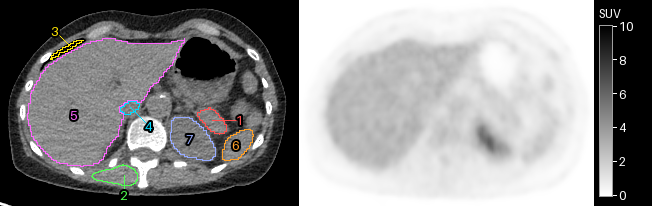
PET/CT with FDG, axial slice; left: CT; right: PET, darker meaning more uptake.
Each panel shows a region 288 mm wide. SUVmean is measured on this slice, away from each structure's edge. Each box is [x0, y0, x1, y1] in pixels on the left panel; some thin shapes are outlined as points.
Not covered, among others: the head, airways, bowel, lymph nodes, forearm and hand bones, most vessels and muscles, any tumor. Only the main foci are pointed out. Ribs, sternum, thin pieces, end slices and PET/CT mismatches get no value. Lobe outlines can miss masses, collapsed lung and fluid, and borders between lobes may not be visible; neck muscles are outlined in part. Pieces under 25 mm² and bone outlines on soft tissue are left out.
The slice passes through the abdomen.
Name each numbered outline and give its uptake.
1: pancreas, SUVmean about 1.8
2: right deep back muscles, SUVmean about 0.8
3: right lower lobe
4: inferior vena cava
5: liver, SUVmean about 2.7
6: spleen, SUVmean about 2.0
7: left kidney, SUVmean about 3.7
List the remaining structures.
Left adrenal gland: [176, 106, 181, 111]
Right adrenal gland: [119, 117, 126, 136]
Stomach: [173, 35, 236, 105]; SUVmean about 0.8
Aorta: [145, 93, 170, 117]; SUVmean about 2.2
Left deep back muscles: [148, 166, 206, 187]; SUVmean about 0.8
Vertebra: [127, 117, 165, 150] and [131, 158, 155, 187]; SUVmean about 2.1
Right ribs: [41, 53, 49, 61] and [26, 81, 31, 90] and [20, 106, 24, 118] and [30, 143, 41, 155] and [110, 160, 116, 166] and [71, 168, 82, 174]
Left ribs: [248, 50, 258, 59] and [262, 80, 267, 86] and [266, 103, 271, 113] and [253, 136, 262, 148] and [174, 162, 185, 166] and [212, 165, 224, 172]
On PET there is increased uptake at [178, 125, 202, 152], in or next to the left kidney (peak SUV 6.3 in this picture).